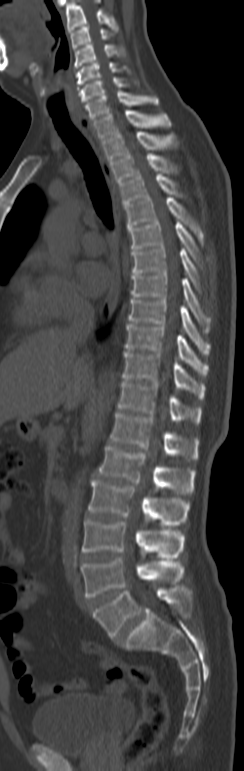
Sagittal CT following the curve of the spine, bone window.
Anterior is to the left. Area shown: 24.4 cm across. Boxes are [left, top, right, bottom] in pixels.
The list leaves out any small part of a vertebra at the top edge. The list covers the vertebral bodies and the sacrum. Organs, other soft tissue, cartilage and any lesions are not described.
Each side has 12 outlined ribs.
Numbering runs down from C1 and counts 12 vertebrae as thoracic, with or without ribs. That leaves six lumbar vertebrae above the sacrum. Such a spine can be numbered in other ways too.
The vertebral bodies shown are:
- C2: [66, 3, 86, 32] (body and dens)
- C3: [70, 28, 89, 44]
- C4: [75, 47, 95, 64]
- C5: [78, 65, 99, 82]
- C6: [81, 83, 102, 98]
- C7: [88, 99, 107, 116]
- T1: [95, 117, 115, 135]
- T2: [103, 136, 125, 157]
- T3: [111, 158, 134, 178]
- T4: [120, 179, 144, 201]
- T5: [126, 201, 154, 224]
- T6: [131, 225, 161, 248]
- T7: [134, 249, 166, 272]
- T8: [134, 276, 166, 296]
- T9: [131, 301, 166, 323]
- T10: [127, 327, 163, 350]
- T11: [125, 354, 158, 378]
- T12: [120, 384, 155, 411]
- L1: [111, 414, 150, 445]
- L2: [100, 447, 143, 481]
- L3: [90, 481, 133, 513]
- L4: [83, 522, 124, 551]
- L5: [81, 560, 124, 596]
- L6: [96, 593, 137, 634]
- Sacrum and coccyx: [123, 606, 208, 752]